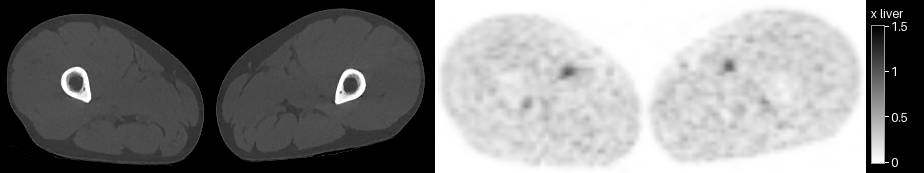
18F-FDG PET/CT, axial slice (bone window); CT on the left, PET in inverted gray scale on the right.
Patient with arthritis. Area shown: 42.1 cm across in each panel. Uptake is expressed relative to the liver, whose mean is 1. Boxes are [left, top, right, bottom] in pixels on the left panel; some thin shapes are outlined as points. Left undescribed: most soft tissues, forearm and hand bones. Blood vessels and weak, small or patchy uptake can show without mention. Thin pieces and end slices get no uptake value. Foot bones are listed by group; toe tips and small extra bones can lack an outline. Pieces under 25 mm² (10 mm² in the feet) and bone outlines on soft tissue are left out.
Thighs.
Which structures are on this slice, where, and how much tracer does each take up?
Left femur, [335, 66, 366, 103], about 0.1 x liver. The right femur is at [60, 64, 91, 102], about 0.2 x liver.